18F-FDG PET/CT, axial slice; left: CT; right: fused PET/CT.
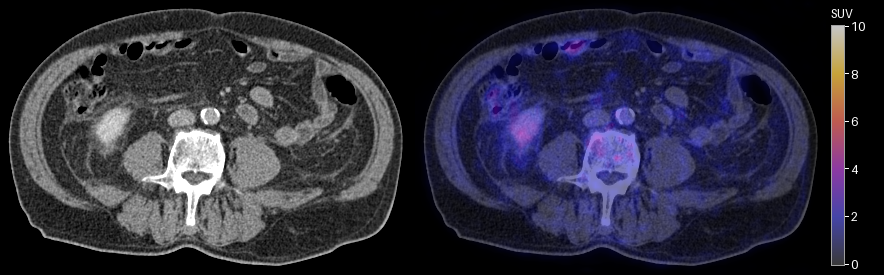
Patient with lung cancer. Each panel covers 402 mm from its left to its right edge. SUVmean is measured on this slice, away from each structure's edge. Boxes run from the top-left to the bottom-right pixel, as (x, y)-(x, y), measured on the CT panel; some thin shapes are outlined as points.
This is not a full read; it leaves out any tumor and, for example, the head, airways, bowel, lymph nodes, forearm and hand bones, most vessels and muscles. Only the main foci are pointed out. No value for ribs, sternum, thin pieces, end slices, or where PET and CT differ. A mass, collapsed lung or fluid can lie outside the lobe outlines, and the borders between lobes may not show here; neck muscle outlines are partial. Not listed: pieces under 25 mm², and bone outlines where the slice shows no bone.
The slice passes through the abdomen.
| Structure | Location | Uptake |
|---|---|---|
| right kidney | (94, 108)-(130, 145) | SUVmean 2.8 |
| aorta | (200, 108)-(219, 124) | SUVmean 2.0 |
| inferior vena cava | (168, 109)-(195, 125) | SUVmean 1.7 |
| left deep back muscles | (199, 197)-(262, 244) | SUVmean 0.8 |
| right deep back muscles | (120, 191)-(185, 241) | SUVmean 1.0 |
| left psoas | (233, 137)-(276, 184) | SUVmean 1.1 |
| right psoas | (122, 132)-(164, 176) | SUVmean 1.2 |
| vertebra | outline (193, 131) (219, 135) (224, 164) (219, 176) (212, 171) (179, 172) (179, 176) (191, 186) (213, 182) (209, 193) (200, 194) (196, 200) (193, 224) (188, 225) (188, 195) (184, 190) (176, 191) (158, 182) (142, 180) (150, 175) (164, 174) (177, 135) | SUVmean 2.1 |